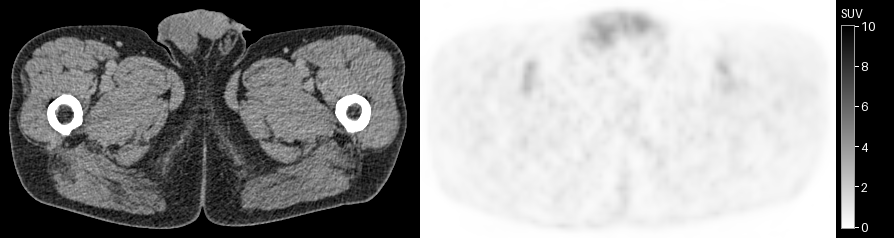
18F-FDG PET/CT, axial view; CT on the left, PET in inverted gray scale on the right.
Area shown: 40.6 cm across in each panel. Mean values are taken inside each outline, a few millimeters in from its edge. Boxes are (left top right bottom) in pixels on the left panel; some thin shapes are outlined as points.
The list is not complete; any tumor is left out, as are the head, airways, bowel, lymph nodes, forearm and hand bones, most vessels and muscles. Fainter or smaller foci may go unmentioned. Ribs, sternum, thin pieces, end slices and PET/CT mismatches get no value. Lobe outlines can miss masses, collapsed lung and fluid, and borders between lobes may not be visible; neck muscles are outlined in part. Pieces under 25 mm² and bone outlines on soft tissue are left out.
Level of the upper thighs, below the pelvic bones.
Left gluteus maximus, (254 146 347 202), SUVmean 0.6. The right gluteus maximus is at (55 149 157 210), SUVmean 0.6. Left femur, (335 94 370 132), SUVmean 0.8. Right femur (47 94 82 134): SUVmean 0.7.